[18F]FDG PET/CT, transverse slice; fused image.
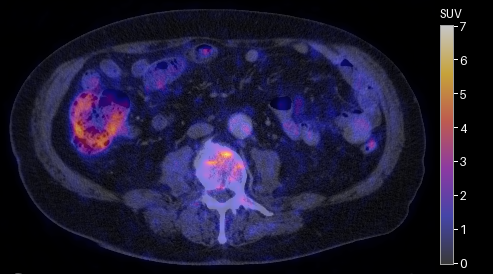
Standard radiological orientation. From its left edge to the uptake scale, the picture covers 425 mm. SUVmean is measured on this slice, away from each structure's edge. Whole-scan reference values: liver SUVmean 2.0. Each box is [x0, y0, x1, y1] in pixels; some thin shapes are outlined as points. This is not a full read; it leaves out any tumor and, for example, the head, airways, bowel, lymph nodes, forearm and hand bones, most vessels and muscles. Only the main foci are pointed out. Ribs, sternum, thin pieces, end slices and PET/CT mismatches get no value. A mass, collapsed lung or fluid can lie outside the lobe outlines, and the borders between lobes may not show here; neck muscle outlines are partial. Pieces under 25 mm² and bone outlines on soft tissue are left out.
The slice passes through the abdomen.
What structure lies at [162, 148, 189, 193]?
Right psoas, SUVmean about 1.1.
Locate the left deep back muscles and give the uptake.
At [228, 210, 298, 242]; SUVmean about 0.7.
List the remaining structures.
Aorta: [228, 114, 252, 138]; SUVmean about 1.5, below the liver
Vertebra: outline 208,140 238,154 245,171 242,192 270,213 265,215 255,207 242,204 228,207 224,211 224,242 219,241 219,211 206,206 205,197 224,203 235,197 236,191 230,187 208,189 197,178 194,160 205,149; SUVmean about 2.5
Inferior vena cava: [186, 123, 212, 138]; SUVmean about 0.7, well below the liver
Right deep back muscles: [148, 208, 216, 242]; SUVmean about 0.7
Left psoas: [253, 150, 278, 193]; SUVmean about 0.7
There is increased uptake outside the named organs at [75, 122, 83, 137], [95, 135, 106, 146] and [108, 124, 115, 133] (brightest of these: peak SUV 5.0 in this picture).